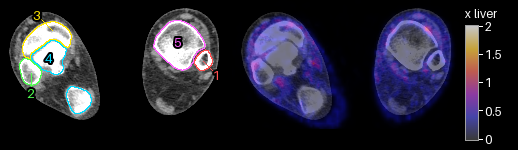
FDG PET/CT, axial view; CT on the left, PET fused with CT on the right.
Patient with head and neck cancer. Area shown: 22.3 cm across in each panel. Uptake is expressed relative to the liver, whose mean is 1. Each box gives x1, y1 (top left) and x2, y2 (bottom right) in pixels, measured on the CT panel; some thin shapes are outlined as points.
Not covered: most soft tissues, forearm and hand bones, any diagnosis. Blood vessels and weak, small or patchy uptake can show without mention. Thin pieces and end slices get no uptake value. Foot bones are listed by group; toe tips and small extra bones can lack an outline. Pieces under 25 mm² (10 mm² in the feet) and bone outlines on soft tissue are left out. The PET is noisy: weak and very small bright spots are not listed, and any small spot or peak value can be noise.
The slice passes through the ankles or feet.
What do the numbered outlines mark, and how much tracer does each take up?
1: left fibula, mean uptake 0.2 times the liver's
2: right fibula, mean uptake 0.2 times the liver's
3: right tibia, mean uptake 0.3 times the liver's
4: right tarsal bones, mean uptake 0.1 times the liver's
5: left tibia, mean uptake 0.1 times the liver's